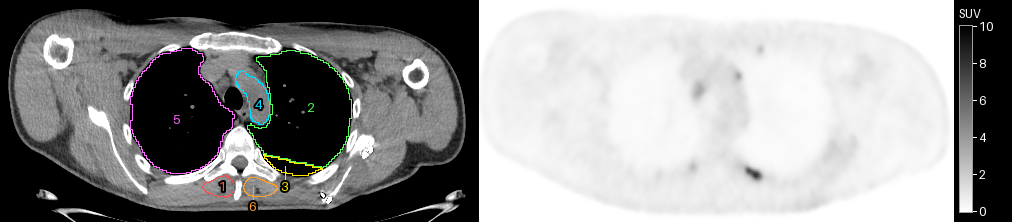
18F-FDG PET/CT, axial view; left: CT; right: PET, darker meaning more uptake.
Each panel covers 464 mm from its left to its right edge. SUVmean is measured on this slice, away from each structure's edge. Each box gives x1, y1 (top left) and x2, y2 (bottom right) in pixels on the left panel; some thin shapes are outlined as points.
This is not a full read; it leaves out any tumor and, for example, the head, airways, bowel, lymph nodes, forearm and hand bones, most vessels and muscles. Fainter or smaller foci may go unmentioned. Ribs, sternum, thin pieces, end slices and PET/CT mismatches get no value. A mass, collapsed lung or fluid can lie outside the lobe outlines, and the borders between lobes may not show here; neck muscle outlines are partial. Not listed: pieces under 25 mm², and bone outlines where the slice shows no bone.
Chest.
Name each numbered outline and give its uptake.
1: right deep back muscles, SUVmean 0.7
2: left upper lobe, SUVmean 0.2
3: left lower lobe
4: aorta, SUVmean 1.3
5: right upper lobe, SUVmean 0.3
6: left deep back muscles, SUVmean 0.7
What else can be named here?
Left humerus: x1=403 y1=59 x2=428 y2=88; SUVmean 0.5
Right humerus: x1=43 y1=34 x2=73 y2=68; SUVmean 0.5
Left scapula: x1=356 y1=133 x2=373 y2=158 and x1=325 y1=181 x2=342 y2=202; SUVmean 1.2
Right scapula: outline 89,105 101,109 105,114 118,155 131,176 145,188 145,192 124,169 106,130 92,120
Sternum: x1=209 y1=32 x2=265 y2=52
Vertebrae (parts of two levels): x1=224 y1=126 x2=251 y2=149 and outline 251,144 253,162 270,172 274,179 253,172 244,174 249,160 241,153 229,161 235,173 224,171 211,179 205,178 221,166 228,154 248,151 and x1=234 y1=180 x2=240 y2=198
Right ribs: x1=158 y1=45 x2=177 y2=53 and x1=124 y1=83 x2=132 y2=100 and x1=124 y1=125 x2=131 y2=143 and outline 221,150 223,159 204,176 187,182 167,180 204,168 219,155 and x1=136 y1=156 x2=149 y2=173
Left ribs: x1=296 y1=45 x2=315 y2=55 and x1=342 y1=73 x2=353 y2=87 and x1=352 y1=101 x2=359 y2=117 and x1=347 y1=133 x2=355 y2=150 and x1=255 y1=149 x2=277 y2=175 and x1=308 y1=166 x2=335 y2=183
There is a focus of increased uptake in the chest, left of the midline, next to the left lower lobe and the spine (peak SUV 8.2 in this picture), at x1=267 y1=167 x2=283 y2=181. Focal uptake in the chest, right of the midline, next to the right upper lobe, at x1=216 y1=84 x2=224 y2=96: peak SUV 3.3 in this picture.